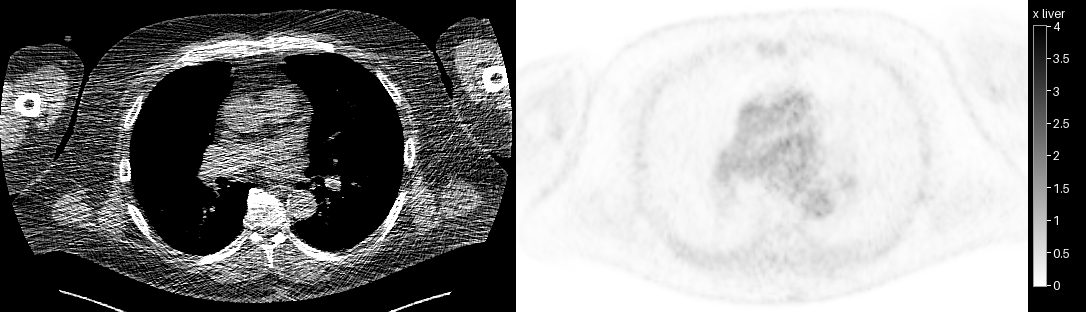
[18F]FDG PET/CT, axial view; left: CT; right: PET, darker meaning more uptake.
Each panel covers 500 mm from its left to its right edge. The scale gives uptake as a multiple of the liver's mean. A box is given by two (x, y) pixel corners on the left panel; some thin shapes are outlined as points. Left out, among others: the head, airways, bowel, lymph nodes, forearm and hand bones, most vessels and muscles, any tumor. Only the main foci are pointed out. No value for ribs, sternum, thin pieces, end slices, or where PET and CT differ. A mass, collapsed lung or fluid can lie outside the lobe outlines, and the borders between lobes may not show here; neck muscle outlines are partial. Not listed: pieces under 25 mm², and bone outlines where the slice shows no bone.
Chest.
Left lower lobe (295, 151)-(400, 250): mean uptake 0.2 times the liver's. The right lower lobe is at (135, 177)-(251, 253), mean uptake 0.2 times the liver's. Right middle lobe at (153, 154)-(200, 180). Left upper lobe (278, 56)-(401, 173): mean uptake 0.1 times the liver's. The right upper lobe is at (130, 64)-(229, 186), mean uptake 0.1 times the liver's. Left atrium (255, 141)-(290, 173): mean uptake 0.8 times the liver's. The aorta is at (221, 99)-(258, 132) and (285, 190)-(314, 219), mean uptake 0.9 times the liver's. The main pulmonary artery is at (262, 89)-(295, 120), mean uptake 0.9 times the liver's. The pulmonary artery is at (208, 151)-(244, 176), mean uptake 0.9 times the liver's. Left deep back muscles, (276, 246)-(316, 274), mean uptake 0.4 times the liver's. Right deep back muscles, (225, 246)-(265, 271), mean uptake 0.5 times the liver's. Left humerus, (482, 65)-(507, 92), mean uptake 0.2 times the liver's. The right humerus is at (14, 93)-(41, 116), mean uptake 0.3 times the liver's. The sternum is at (241, 38)-(276, 55). Vertebrae (parts of two levels): outline (260, 196) (271, 197) (279, 205) (282, 210) (282, 219) (278, 224) (270, 224) (276, 223) (280, 219) (273, 203) (258, 207) (254, 217) (251, 218) (252, 203) and (251, 232)-(260, 239) and (272, 232)-(283, 241) and (263, 242)-(278, 266). Right ribs at (126, 96)-(142, 125) and (120, 159)-(130, 181) and (129, 205)-(151, 238) and outline (245, 221) (249, 223) (250, 229) (235, 252) (218, 260) (201, 262) (203, 257) (220, 252) (243, 234) (247, 229). Left ribs at (377, 71)-(399, 102) and (404, 139)-(414, 166) and (383, 191)-(403, 234) and outline (287, 223) (289, 232) (296, 239) (320, 252) (335, 254) (337, 260) (319, 259) (301, 251) (285, 232) (284, 226).